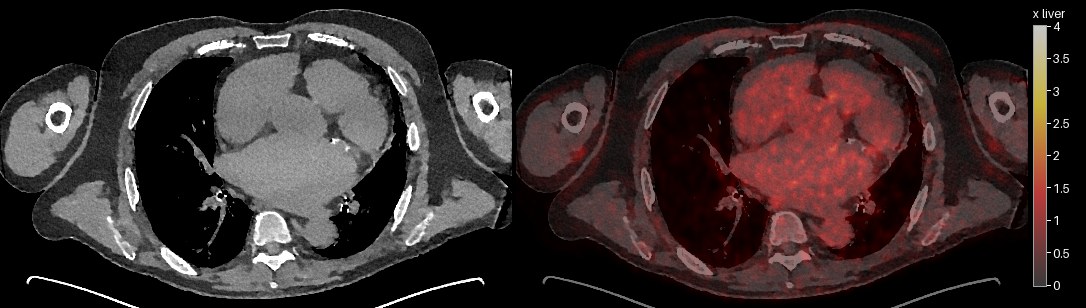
PET/CT with FDG, axial view; left: CT; right: fused PET/CT.
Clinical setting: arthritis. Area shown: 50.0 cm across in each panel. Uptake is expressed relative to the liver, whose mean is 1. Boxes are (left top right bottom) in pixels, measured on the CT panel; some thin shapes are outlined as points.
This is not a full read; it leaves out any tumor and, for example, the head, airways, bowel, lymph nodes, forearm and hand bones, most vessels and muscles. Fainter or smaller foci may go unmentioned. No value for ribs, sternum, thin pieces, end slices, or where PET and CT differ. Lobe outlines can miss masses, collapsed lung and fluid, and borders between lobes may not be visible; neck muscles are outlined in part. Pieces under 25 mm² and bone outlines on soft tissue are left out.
The slice passes through the chest.
The left lower lobe is at (315 167 406 258), mean uptake 0.2 times the liver's. Right lower lobe, (140 176 251 267), mean uptake 0.2 times the liver's. Right middle lobe (135 58 231 180): mean uptake 0.2 times the liver's. Left upper lobe: (373 127 406 170). The right upper lobe is at (176 58 206 67). The myocardium is at (331 92 388 154), mean uptake 0.7 times the liver's. Left atrium, (237 137 350 204), mean uptake 1.0 times the liver's. Right atrium (217 74 279 139): mean uptake 0.9 times the liver's. Right ventricle (303 60 368 113): mean uptake 0.8 times the liver's. The aorta is at (273 95 314 129) and (304 219 337 247), mean uptake 0.9 times the liver's. Left deep back muscles, (280 263 325 284), mean uptake 0.3 times the liver's. Right deep back muscles (228 265 270 285): mean uptake 0.3 times the liver's. The left humerus is at (473 90 498 121), mean uptake 0.3 times the liver's. The right humerus is at (44 101 69 132), mean uptake 0.2 times the liver's. The left scapula is at (407 222 426 244). Right scapula: (109 219 134 258). Sternum: (253 33 290 48). Vertebrae (parts of two levels) (254 211 290 245) and (252 252 294 270) and (271 282 276 287): mean uptake 0.6 times the liver's. Right ribs at outline 149,83 151,83 150,91 146,95 142,110 133,127 129,128 132,109 141,91 and (126 168 137 210) and (252 242 255 253) and (161 248 196 275). Left ribs: (388 68 405 94) and (408 123 417 150) and outline 409,186 411,188 410,198 404,215 394,230 391,231 395,221 395,206 400,201 403,191 and (292 242 297 253).